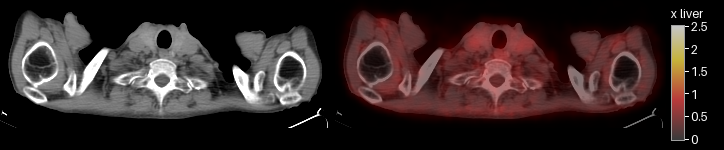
FDG PET/CT, transverse slice; CT on the left, PET fused with CT on the right.
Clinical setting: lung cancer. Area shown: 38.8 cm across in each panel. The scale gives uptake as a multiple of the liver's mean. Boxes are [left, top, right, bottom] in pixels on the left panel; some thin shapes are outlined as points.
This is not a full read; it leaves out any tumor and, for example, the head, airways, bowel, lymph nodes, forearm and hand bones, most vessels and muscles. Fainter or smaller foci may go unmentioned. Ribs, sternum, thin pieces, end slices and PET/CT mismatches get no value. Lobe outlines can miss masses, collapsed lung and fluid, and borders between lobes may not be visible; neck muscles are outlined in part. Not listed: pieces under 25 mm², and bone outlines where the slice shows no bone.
The slice passes through the thoracic inlet.
Structures:
Left lobe of the thyroid: [172, 37, 180, 53]
Right lobe of the thyroid: [144, 34, 155, 50]
Left paraspinal muscles: [165, 93, 186, 111]; about 0.4 x liver
Right paraspinal muscles: [132, 90, 153, 109]; about 0.3 x liver
Left clavicle: outline 235,70 240,70 246,76 255,92 265,96 272,93 273,96 266,96 259,102 248,100 237,82
Right clavicle: outline 101,52 104,52 104,55 92,78 83,90 75,94 76,85 80,82 84,71
Left humerus: [274, 51, 305, 93]; about 0.1 x liver
Right humerus: [22, 41, 57, 86]; about 0.1 x liver
Left scapula: [276, 92, 299, 103] and [252, 75, 260, 92]
Right scapula: [25, 85, 45, 101] and [63, 74, 75, 96]
Vertebrae (parts of two levels): [150, 59, 175, 73] and outline 151,69 160,73 153,78 158,87 165,87 169,83 170,78 166,73 172,71 177,78 188,84 190,90 185,92 174,88 165,94 160,103 148,87 132,85 135,78 146,76
Right rib: [115, 69, 147, 84]
Left rib: [187, 78, 206, 88]